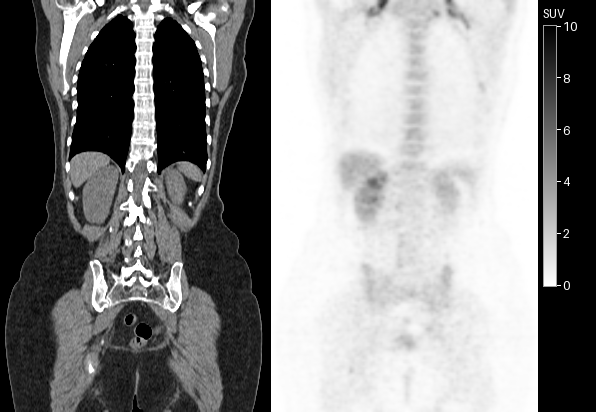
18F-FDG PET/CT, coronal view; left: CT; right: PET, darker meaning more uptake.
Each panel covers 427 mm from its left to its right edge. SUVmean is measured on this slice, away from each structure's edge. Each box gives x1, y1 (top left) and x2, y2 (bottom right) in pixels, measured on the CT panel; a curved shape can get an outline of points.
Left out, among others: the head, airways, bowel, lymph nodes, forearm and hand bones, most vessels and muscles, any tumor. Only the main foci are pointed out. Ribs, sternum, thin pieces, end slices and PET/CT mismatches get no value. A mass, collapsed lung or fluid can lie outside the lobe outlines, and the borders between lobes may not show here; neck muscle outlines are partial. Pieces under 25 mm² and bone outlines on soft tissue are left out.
The plane lies in the back part of the trunk.
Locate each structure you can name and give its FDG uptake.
Outlined structures:
- Left kidney: x1=166 y1=170 x2=185 y2=201; SUVmean 2.5
- Right kidney: x1=83 y1=167 x2=117 y2=220; SUVmean 3.5
- Liver: x1=71 y1=152 x2=109 y2=186; SUVmean 2.7
- Left lower lobe: x1=153 y1=58 x2=206 y2=173; SUVmean 0.6
- Right lower lobe: x1=69 y1=67 x2=133 y2=171; SUVmean 0.6
- Left upper lobe: x1=153 y1=19 x2=202 y2=78; SUVmean 0.6
- Right upper lobe: x1=77 y1=15 x2=134 y2=89; SUVmean 0.5
- Spleen: x1=179 y1=163 x2=200 y2=181; SUVmean 2.0
- Left deep back muscles: x1=144 y1=202 x2=178 y2=269; SUVmean 0.8
- Right deep back muscles: x1=98 y1=225 x2=132 y2=269; SUVmean 0.7
- Left gluteus maximus: x1=171 y1=287 x2=220 y2=407; SUVmean 0.7
- Right gluteus maximus: x1=51 y1=288 x2=92 y2=411; SUVmean 0.7
- Left gluteus medius: x1=182 y1=272 x2=190 y2=293
- Right gluteus medius: x1=82 y1=268 x2=93 y2=299; SUVmean 0.9
- Left ilium: x1=165 y1=262 x2=181 y2=312; SUVmean 2.0
- Right ilium: x1=90 y1=260 x2=108 y2=312; SUVmean 2.0
- Right ischium: x1=89 y1=365 x2=93 y2=372
- Sacrum: x1=106 y1=275 x2=166 y2=308; SUVmean 1.8
- Left clavicle: x1=188 y1=2 x2=199 y2=12
- Right clavicle: x1=95 y1=0 x2=103 y2=5
- Left humerus: x1=221 y1=0 x2=228 y2=10
- Right humerus: x1=55 y1=0 x2=78 y2=10; SUVmean 0.6
- Left scapula: outline 197,9 202,15 207,13 214,13 215,15 213,37 214,85 213,41 210,34 194,20 194,13; SUVmean 1.3
- Right scapula: outline 79,0 93,0 95,6 91,12 84,12 75,24 64,69 64,78 68,87 63,93 63,67 60,65 60,47 64,31 63,11 71,11; SUVmean 1.4
- Vertebrae (parts of 18 levels): x1=130 y1=0 x2=135 y2=1 and x1=151 y1=0 x2=159 y2=3 and x1=148 y1=2 x2=167 y2=14 and x1=130 y1=6 x2=141 y2=16 and x1=134 y1=13 x2=153 y2=29 and x1=135 y1=30 x2=152 y2=42 and x1=135 y1=41 x2=151 y2=53 and x1=135 y1=54 x2=151 y2=66 and x1=134 y1=67 x2=151 y2=81 and x1=133 y1=82 x2=153 y2=95 and x1=134 y1=96 x2=153 y2=109 and x1=132 y1=110 x2=154 y2=124 and x1=132 y1=125 x2=153 y2=141 and x1=130 y1=142 x2=153 y2=158 and x1=129 y1=159 x2=136 y2=171 and x1=148 y1=161 x2=151 y2=171 and x1=142 y1=178 x2=157 y2=205 and x1=127 y1=182 x2=131 y2=192 and x1=119 y1=197 x2=143 y2=224 and x1=148 y1=199 x2=150 y2=207 and x1=123 y1=217 x2=127 y2=226 and x1=134 y1=225 x2=141 y2=239 and x1=135 y1=245 x2=140 y2=256 and outline 137,260 139,260 139,263 144,270 148,270 150,273 149,276 146,276 140,269 133,269 128,276 125,276 124,268 131,268 135,265; SUVmean 2.3
- Right ribs: x1=108 y1=6 x2=125 y2=18 and x1=129 y1=15 x2=132 y2=20 and x1=91 y1=30 x2=98 y2=38 and x1=83 y1=47 x2=86 y2=53 and x1=76 y1=62 x2=80 y2=70 and x1=73 y1=75 x2=76 y2=81 and x1=73 y1=88 x2=75 y2=95 and x1=73 y1=101 x2=76 y2=109 and x1=71 y1=116 x2=75 y2=124 and x1=68 y1=137 x2=70 y2=145 and x1=66 y1=163 x2=68 y2=171 and x1=69 y1=193 x2=72 y2=199
- Left ribs: x1=166 y1=7 x2=172 y2=12 and x1=155 y1=15 x2=162 y2=20 and x1=181 y1=24 x2=189 y2=33 and x1=195 y1=41 x2=200 y2=48 and x1=200 y1=54 x2=204 y2=61 and x1=203 y1=69 x2=207 y2=76 and x1=205 y1=82 x2=208 y2=91 and x1=205 y1=99 x2=208 y2=106 and x1=205 y1=116 x2=208 y2=124 and x1=207 y1=135 x2=209 y2=143 and x1=207 y1=159 x2=209 y2=168 and x1=153 y1=165 x2=155 y2=171 and x1=198 y1=185 x2=202 y2=194 and x1=188 y1=202 x2=190 y2=205
Increased uptake in or close to the right kidney lies at x1=96 y1=178 x2=109 y2=188, x1=99 y1=197 x2=105 y2=201 and x1=109 y1=178 x2=112 y2=181; highest among them: peak SUV 6.0 in this picture.
Focal uptake in the lower neck, right of the midline, next to a right rib and the right clavicle, at x1=96 y1=0 x2=116 y2=16: peak SUV 7.6 in this picture. Focal uptake in the lower neck, left of the midline, at x1=174 y1=0 x2=181 y2=5: peak SUV 6.3 in this picture. A focus of increased uptake lies in the lower neck, left of the midline, at x1=176 y1=7 x2=184 y2=16; peak SUV 5.2 in this picture.